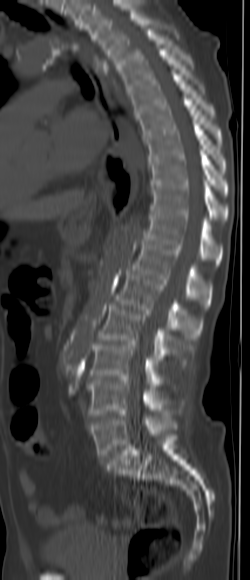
Sagittal CT following the curve of the spine, bone window.
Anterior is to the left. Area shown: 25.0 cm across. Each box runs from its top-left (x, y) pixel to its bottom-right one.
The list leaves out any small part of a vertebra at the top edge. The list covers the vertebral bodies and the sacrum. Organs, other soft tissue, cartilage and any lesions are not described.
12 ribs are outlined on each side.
Levels are numbered from the top of the neck down, with 7 cervical, then 12 thoracic (whether or not they carry ribs), then lumbar. Counted this way, this spine has six lumbar vertebrae, the last being L6. Such a spine can be numbered in other ways too.
[{"structure": "T1", "location": "(55, 0) to (64, 9) (only partly shown)"}, {"structure": "T2", "location": "(67, 0) to (87, 19) (only partly shown)"}, {"structure": "T3", "location": "(81, 13) to (105, 34)"}, {"structure": "T4", "location": "(99, 28) to (121, 51)"}, {"structure": "T5", "location": "(113, 40) to (140, 65)"}, {"structure": "T6", "location": "(122, 60) to (153, 85)"}, {"structure": "T7", "location": "(130, 85) to (164, 109)"}, {"structure": "T8", "location": "(137, 105) to (174, 134)"}, {"structure": "T9", "location": "(147, 133) to (182, 159)"}, {"structure": "T10", "location": "(151, 160) to (187, 184)"}, {"structure": "T11", "location": "(153, 185) to (188, 214)"}, {"structure": "T12", "location": "(147, 215) to (187, 244)"}, {"structure": "L1", "location": "(135, 245) to (176, 279)"}, {"structure": "L2", "location": "(120, 275) to (161, 310)"}, {"structure": "L3", "location": "(101, 310) to (143, 341)"}, {"structure": "L4", "location": "(92, 345) to (130, 379)"}, {"structure": "L5", "location": "(90, 385) to (127, 414)"}, {"structure": "L6", "location": "(92, 420) to (127, 454)"}, {"structure": "sacrum and coccyx", "location": "(107, 440) to (214, 569)"}]